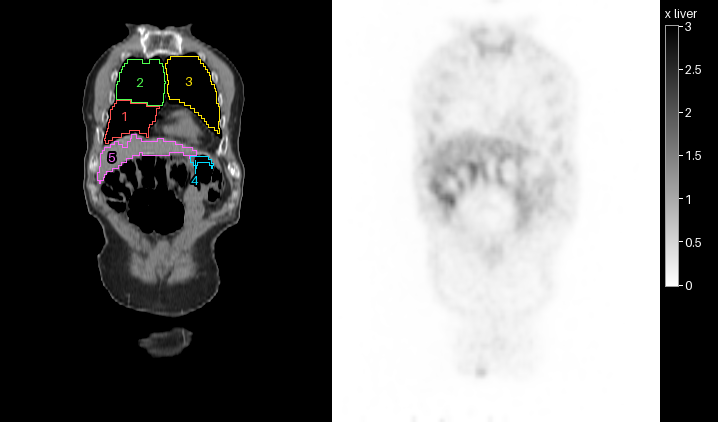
PET/CT with FDG, coronal view; left: CT; right: PET, darker meaning more uptake.
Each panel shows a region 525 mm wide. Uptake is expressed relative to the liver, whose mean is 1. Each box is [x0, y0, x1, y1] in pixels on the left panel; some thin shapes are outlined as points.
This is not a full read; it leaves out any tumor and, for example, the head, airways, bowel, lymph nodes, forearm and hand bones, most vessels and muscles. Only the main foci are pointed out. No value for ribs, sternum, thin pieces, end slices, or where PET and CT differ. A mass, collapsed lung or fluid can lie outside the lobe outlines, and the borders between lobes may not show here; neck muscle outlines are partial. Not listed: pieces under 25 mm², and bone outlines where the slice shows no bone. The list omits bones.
The plane lies in the front part of the trunk.
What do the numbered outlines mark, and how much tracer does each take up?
1: right middle lobe, mean uptake 0.2 times the liver's
2: right upper lobe, mean uptake 0.2 times the liver's
3: left upper lobe, mean uptake 0.2 times the liver's
4: stomach
5: liver, mean uptake on this slice 0.9 times the whole liver's mean
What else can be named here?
Right ventricle: [164, 109, 200, 140]; mean uptake 0.4 times the liver's